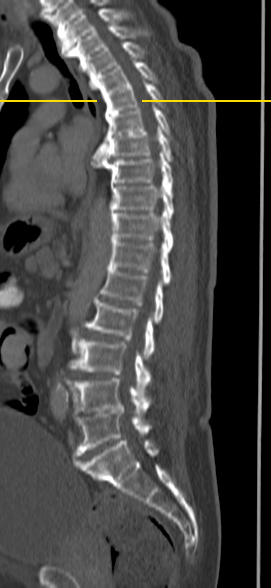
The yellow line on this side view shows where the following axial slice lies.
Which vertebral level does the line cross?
The slice is at T6.
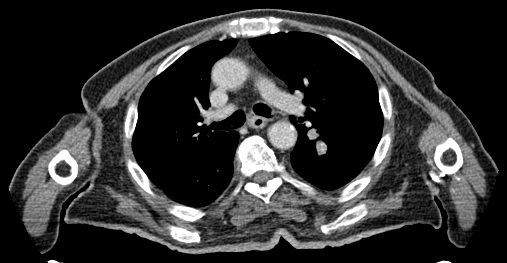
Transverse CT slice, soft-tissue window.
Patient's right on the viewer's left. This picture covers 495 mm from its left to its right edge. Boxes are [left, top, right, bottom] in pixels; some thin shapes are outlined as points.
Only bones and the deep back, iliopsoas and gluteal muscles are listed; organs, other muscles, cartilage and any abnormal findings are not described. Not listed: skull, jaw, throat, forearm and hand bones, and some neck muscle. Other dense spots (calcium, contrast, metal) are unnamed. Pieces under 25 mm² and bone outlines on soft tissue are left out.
T6 vertebra: [239, 136, 277, 174] and [246, 181, 280, 202]. The part of T7 is at [267, 178, 278, 183]. Left 3rd rib at [330, 36, 360, 59]. Left 4th rib at [380, 90, 391, 119]. Left 5th rib at [373, 136, 388, 165]. Left 6th rib: [340, 180, 368, 200]. The left 7th rib is at [280, 168, 313, 193]. Right 3rd rib: [156, 47, 186, 74]. Right 4th rib at [126, 109, 137, 137]. Right 5th rib at [129, 163, 152, 194]. Right 6th rib: [173, 206, 203, 220]. Sternum: [233, 19, 269, 35]. Left humerus: [435, 138, 462, 174]. The right humerus is at [49, 149, 77, 184]. The left scapula is at outline 361,204 364,205 365,212 357,220 327,232 323,231 322,226 334,222 345,212. Right scapula at [170, 227, 198, 241]. The left deep back muscles are at [272, 190, 305, 212]. Right deep back muscles: [230, 195, 263, 217].